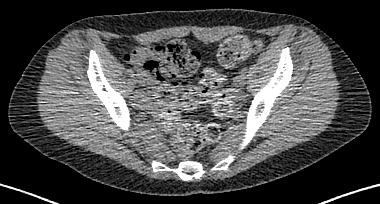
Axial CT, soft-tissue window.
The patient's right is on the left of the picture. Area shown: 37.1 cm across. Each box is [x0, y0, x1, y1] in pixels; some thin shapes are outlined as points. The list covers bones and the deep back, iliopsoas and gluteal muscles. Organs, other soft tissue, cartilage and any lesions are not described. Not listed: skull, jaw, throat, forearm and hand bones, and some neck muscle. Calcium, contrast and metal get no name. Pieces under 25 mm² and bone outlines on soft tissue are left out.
Pelvis.
Left iliac bone at outline 285,48 289,49 292,65 286,87 273,100 260,127 242,145 247,136 248,112 254,95 273,76. Right iliac bone at outline 91,51 98,57 107,82 124,100 129,117 126,128 117,125 91,87 88,77. Sacrum at [153, 162, 206, 181] and [210, 157, 232, 170]. The left gluteus maximus is at outline 330,100 329,120 317,133 244,170 231,170 233,163 268,137 297,125. Right gluteus maximus: outline 44,108 120,143 143,158 152,174 141,173 60,136 47,124. Left gluteus medius at [270, 40, 333, 127]. Right gluteus medius: outline 64,43 69,46 67,74 70,84 93,113 112,126 115,131 112,134 42,104 40,85 48,60 54,49. Left gluteus minimus at [281, 43, 309, 99]. Right gluteus minimus: outline 77,43 86,55 87,80 104,106 104,113 80,93 74,82 71,60. The left iliopsoas muscle is at [245, 31, 290, 90]. The right iliopsoas muscle is at [91, 37, 133, 94].